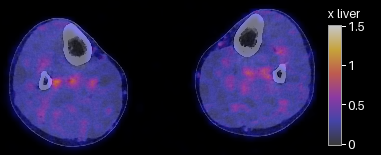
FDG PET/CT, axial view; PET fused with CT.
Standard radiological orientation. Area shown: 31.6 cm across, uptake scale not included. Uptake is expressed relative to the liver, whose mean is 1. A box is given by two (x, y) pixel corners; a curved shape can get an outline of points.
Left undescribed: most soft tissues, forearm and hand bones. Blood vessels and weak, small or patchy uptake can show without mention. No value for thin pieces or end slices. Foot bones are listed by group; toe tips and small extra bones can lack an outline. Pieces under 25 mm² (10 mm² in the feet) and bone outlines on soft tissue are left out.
Lower legs.
Left fibula: (272, 64)-(285, 83). The right fibula is at (39, 71)-(52, 90). The left tibia is at (234, 13)-(264, 57), mean uptake 0.1 times the liver's. The right tibia is at (62, 22)-(92, 66), mean uptake 0.1 times the liver's.